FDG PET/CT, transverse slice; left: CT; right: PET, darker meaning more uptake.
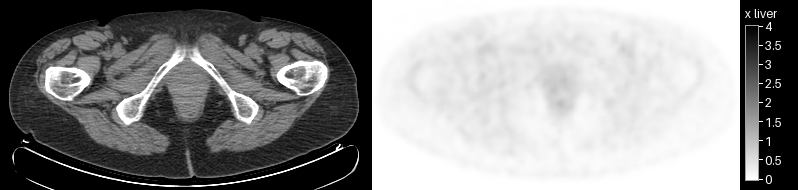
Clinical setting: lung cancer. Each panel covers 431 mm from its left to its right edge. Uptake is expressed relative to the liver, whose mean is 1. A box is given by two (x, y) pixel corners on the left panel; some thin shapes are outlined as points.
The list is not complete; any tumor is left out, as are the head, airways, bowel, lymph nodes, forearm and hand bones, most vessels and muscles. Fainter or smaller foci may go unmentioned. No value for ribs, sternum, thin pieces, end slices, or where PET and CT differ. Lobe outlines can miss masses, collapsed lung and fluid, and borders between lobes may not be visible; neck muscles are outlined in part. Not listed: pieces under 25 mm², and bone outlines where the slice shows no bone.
Pelvis.
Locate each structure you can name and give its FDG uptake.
On this slice:
- Left gluteus maximus: (209, 102)-(307, 152); mean uptake 0.3 times the liver's
- Right gluteus maximus: (68, 107)-(166, 153); mean uptake 0.3 times the liver's
- Left iliopsoas: (271, 54)-(287, 66)
- Right iliopsoas: (79, 55)-(99, 70); mean uptake 0.5 times the liver's
- Left ischium and pubic bone: outline (193, 48) (213, 66) (233, 91) (248, 97) (257, 105) (256, 114) (249, 123) (237, 118) (229, 97) (190, 58) (190, 50); mean uptake 0.4 times the liver's
- Right ischium and pubic bone: outline (179, 47) (184, 50) (182, 59) (157, 82) (142, 107) (140, 117) (126, 124) (120, 118) (117, 106) (124, 99) (142, 92); mean uptake 0.4 times the liver's
- Left femur: (277, 61)-(326, 94); mean uptake 0.2 times the liver's
- Right femur: (45, 66)-(90, 100); mean uptake 0.3 times the liver's